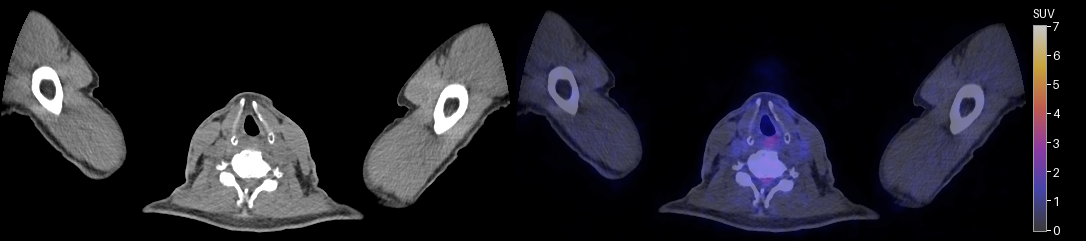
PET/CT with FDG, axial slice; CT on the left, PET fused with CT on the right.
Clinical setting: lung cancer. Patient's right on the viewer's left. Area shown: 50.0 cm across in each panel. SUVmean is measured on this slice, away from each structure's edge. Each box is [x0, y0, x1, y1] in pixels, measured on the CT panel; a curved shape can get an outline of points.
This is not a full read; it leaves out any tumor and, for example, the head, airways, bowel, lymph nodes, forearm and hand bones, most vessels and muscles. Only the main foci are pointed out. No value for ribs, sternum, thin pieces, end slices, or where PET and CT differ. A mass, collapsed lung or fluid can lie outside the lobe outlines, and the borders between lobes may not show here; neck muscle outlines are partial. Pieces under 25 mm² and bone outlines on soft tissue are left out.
Middle of the neck.
| Structure | Location | Uptake |
|---|---|---|
| left paraspinal muscles (part) | [255, 194, 273, 210] | mean SUV 0.5 |
| right paraspinal muscles (part) | [220, 195, 230, 204] | - |
| left humerus | [433, 82, 467, 134] | mean SUV 0.5 |
| right humerus | [32, 65, 62, 115] | mean SUV 0.5 |
| cervical vertebrae (parts of two levels) | [232, 151, 270, 177] and [217, 162, 227, 170] and [274, 168, 282, 177] and [221, 172, 233, 177] and outline 220,175 228,180 233,178 241,191 247,189 248,197 266,180 273,180 277,184 273,190 258,191 249,207 245,199 238,204 240,197 237,188 234,185 223,184 | mean SUV 1.5 |